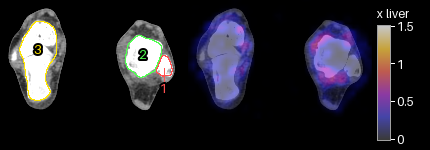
[18F]FDG PET/CT, axial slice; CT on the left, PET fused with CT on the right.
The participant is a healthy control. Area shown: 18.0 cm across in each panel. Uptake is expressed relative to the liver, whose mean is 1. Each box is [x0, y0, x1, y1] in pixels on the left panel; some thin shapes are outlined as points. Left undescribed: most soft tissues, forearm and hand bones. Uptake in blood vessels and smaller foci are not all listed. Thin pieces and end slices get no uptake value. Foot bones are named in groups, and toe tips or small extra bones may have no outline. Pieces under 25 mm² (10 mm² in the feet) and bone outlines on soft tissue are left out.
Ankle or foot level.
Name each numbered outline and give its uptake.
1: left fibula, about 0.1 x liver
2: left tarsal bones, about 0.2 x liver
3: right tarsal bones, about 0.2 x liver
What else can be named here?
Right fibula: [13, 50, 18, 59]